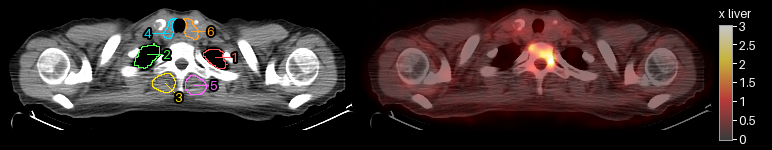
PET/CT with FDG, transverse slice; left: CT; right: fused PET/CT.
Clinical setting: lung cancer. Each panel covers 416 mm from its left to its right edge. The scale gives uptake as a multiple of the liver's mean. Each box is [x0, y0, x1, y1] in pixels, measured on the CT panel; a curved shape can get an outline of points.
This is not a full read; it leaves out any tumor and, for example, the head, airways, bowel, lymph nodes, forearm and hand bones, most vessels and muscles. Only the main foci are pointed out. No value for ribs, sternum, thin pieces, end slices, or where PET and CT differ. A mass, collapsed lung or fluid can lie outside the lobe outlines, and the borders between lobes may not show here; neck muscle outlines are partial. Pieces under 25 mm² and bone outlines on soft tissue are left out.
Level of the thoracic inlet.
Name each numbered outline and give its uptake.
1: left upper lobe
2: right upper lobe
3: right deep back muscles, mean uptake 0.4 times the liver's
4: right thyroid lobe
5: left deep back muscles, mean uptake 0.3 times the liver's
6: left thyroid lobe
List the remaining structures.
Left clavicle: [240, 42, 257, 70]
Right clavicle: [101, 36, 119, 64]
Left humerus: [286, 48, 318, 86]; mean uptake 0.1 times the liver's
Right humerus: [38, 48, 69, 84]; mean uptake 0.2 times the liver's
Left scapula: [265, 64, 291, 85] and [290, 94, 310, 107]
Right scapula: [63, 60, 92, 84] and [54, 94, 71, 107]
Vertebrae (parts of two levels): [170, 43, 192, 52] and outline 174,52 183,55 191,53 195,64 208,76 204,78 191,70 183,71 189,64 183,56 179,56 173,62 179,72 168,69 156,73 156,68 167,62 and [175, 71, 188, 93]
Right ribs: [128, 49, 138, 57] and [156, 51, 168, 64] and [123, 67, 138, 75]
Left ribs: outline 197,51 212,67 229,73 236,73 237,76 227,80 210,74 196,59 and [223, 53, 234, 62]
Focal uptake at the edge of the spine, at [173, 49, 196, 65]: peak above 3 times the liver's mean, the top of the scale. There is a focus of increased uptake in the lower neck or upper chest, near the midline, next to the spine (peak uptake 1.6 times the liver's mean), at [168, 43, 173, 51]. At the edge of a vertebra, degenerative change or muscle can take up FDG; infection, inflammation or a tumor can look the same.